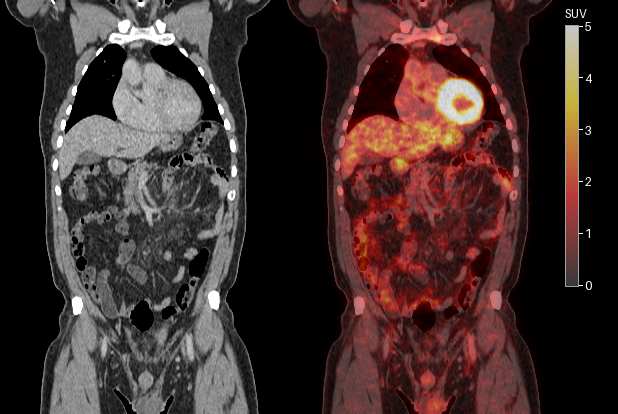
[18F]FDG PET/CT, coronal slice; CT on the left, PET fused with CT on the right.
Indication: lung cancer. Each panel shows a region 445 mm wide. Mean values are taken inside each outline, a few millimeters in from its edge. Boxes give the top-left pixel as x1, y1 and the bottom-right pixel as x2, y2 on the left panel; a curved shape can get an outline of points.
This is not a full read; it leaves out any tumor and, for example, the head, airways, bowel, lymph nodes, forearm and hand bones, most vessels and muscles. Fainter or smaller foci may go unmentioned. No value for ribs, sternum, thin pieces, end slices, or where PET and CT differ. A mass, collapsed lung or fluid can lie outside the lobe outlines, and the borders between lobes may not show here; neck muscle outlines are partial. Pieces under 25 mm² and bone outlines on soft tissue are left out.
The plane lies in the front part of the trunk.
| Structure | Location | Uptake |
|---|---|---|
| gallbladder | x1=76 y1=150 x2=100 y2=164 | SUVmean 1.2, below the liver |
| liver | x1=59 y1=116 x2=167 y2=179 | SUVmean 2.3 |
| right middle lobe | x1=65 y1=88 x2=115 y2=130 | SUVmean 0.5, well below the liver |
| left upper lobe | outline 160,45 161,47 174,47 196,67 202,80 206,82 211,98 217,107 221,123 216,119 203,119 203,114 205,113 203,101 193,86 181,76 177,76 159,65 154,59 151,51 | SUVmean 0.6, well below the liver |
| right upper lobe | x1=78 y1=45 x2=124 y2=91 | SUVmean 0.5, well below the liver |
| pancreas | outline 142,161 149,165 150,163 155,163 155,166 153,164 146,166 141,170 136,180 136,194 133,195 133,201 138,206 138,213 133,213 128,209 123,198 123,187 127,183 128,170 135,163 141,163 | SUVmean 1.4, below the liver |
| stomach | x1=158 y1=135 x2=182 y2=151 and x1=109 y1=159 x2=122 y2=171 | SUVmean 2.7, above the liver |
| myocardium | x1=152 y1=79 x2=200 y2=130 | above SUV 5, the top of the scale |
| right atrium | x1=111 y1=79 x2=146 y2=126 | SUVmean 1.6, below the liver |
| left ventricle | x1=166 y1=84 x2=194 y2=125 | SUVmean 4.0, above the liver |
| right ventricle | x1=134 y1=99 x2=164 y2=132 | SUVmean 2.2, similar to the liver |
| aorta | x1=122 y1=60 x2=141 y2=85 | SUVmean 1.9, below the liver |
| left external iliac or femoral artery | x1=186 y1=333 x2=193 y2=361 | - |
| right external iliac or femoral artery | x1=101 y1=337 x2=106 y2=355 | - |
| left external iliac or femoral vein | x1=181 y1=343 x2=185 y2=355 | - |
| portal and splenic vein | x1=141 y1=170 x2=146 y2=175 and x1=121 y1=144 x2=126 y2=147 | - |
| junction of the right ventricular outflow tract and the main pulmonary artery | x1=144 y1=64 x2=166 y2=91 | SUVmean 1.5, below the liver |
| left iliopsoas | x1=196 y1=303 x2=217 y2=351 | SUVmean 0.9 |
| right iliopsoas | x1=78 y1=317 x2=96 y2=349 | SUVmean 0.9 |
| left ilium | x1=208 y1=290 x2=218 y2=308 | SUVmean 1.1 |
| right ilium | x1=72 y1=296 x2=81 y2=314 | - |
| left clavicle | x1=156 y1=21 x2=164 y2=33 | - |
| right clavicle | x1=118 y1=21 x2=129 y2=33 | SUVmean 1.6 |
| sternum | x1=125 y1=26 x2=158 y2=42 | - |
| right ribs | x1=109 y1=34 x2=115 y2=42 and x1=97 y1=49 x2=102 y2=55 and x1=82 y1=66 x2=87 y2=74 and x1=72 y1=86 x2=75 y2=95 and x1=66 y1=105 x2=71 y2=113 and x1=60 y1=120 x2=64 y2=128 and x1=57 y1=137 x2=61 y2=145 and x1=53 y1=159 x2=57 y2=169 and x1=55 y1=185 x2=59 y2=194 | - |
| left ribs | x1=169 y1=36 x2=173 y2=44 and x1=179 y1=49 x2=185 y2=55 and x1=198 y1=67 x2=202 y2=76 and x1=209 y1=84 x2=214 y2=93 and x1=218 y1=105 x2=222 y2=113 and x1=224 y1=120 x2=229 y2=128 and x1=230 y1=139 x2=234 y2=151 and x1=232 y1=165 x2=235 y2=175 and x1=228 y1=191 x2=234 y2=199 | - |